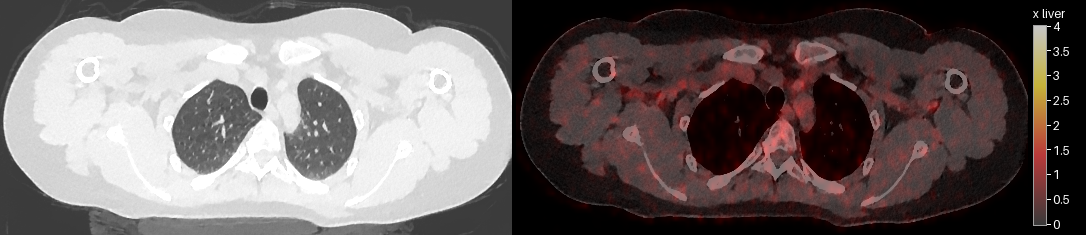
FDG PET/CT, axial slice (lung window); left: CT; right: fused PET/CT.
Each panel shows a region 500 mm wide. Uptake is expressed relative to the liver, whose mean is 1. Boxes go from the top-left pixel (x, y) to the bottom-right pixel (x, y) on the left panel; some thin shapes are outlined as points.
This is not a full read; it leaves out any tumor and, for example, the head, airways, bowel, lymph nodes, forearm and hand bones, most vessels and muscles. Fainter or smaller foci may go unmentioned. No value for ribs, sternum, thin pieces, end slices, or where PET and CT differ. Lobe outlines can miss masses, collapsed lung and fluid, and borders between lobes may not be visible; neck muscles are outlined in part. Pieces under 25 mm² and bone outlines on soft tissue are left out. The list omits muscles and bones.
The slice passes through the chest.
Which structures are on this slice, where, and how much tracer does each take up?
On this slice:
Upper lobe of the left lung: (285, 76) to (358, 181); about 0.2 x liver
Upper lobe of the right lung: (170, 78) to (261, 175); about 0.2 x liver
Aorta: (278, 100) to (298, 129)